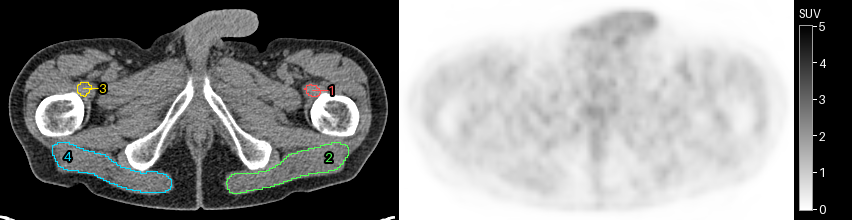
PET/CT with FDG, transverse slice; left: CT; right: PET, darker meaning more uptake.
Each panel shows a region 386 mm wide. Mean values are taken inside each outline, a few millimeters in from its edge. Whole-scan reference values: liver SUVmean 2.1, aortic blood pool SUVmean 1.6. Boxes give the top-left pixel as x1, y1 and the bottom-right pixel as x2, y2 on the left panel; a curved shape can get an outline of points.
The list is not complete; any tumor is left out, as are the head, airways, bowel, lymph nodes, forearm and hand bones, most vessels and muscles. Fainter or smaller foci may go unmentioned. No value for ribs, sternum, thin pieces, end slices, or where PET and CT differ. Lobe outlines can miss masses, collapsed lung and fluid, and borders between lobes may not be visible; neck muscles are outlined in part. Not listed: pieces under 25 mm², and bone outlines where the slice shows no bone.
The slice passes through the pelvis.
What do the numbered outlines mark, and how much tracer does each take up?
1: left iliopsoas
2: left gluteus maximus, SUVmean about 0.7
3: right iliopsoas
4: right gluteus maximus, SUVmean about 0.8
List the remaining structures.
Left ischium and pubic bone: outline 206,76 234,123 244,133 270,145 270,155 262,167 251,169 241,160 232,137 204,96; SUVmean about 0.9
Right ischium and pubic bone: outline 191,79 193,95 163,137 156,160 146,169 132,166 127,160 127,145 142,139 163,123 178,94; SUVmean about 0.9
Left femur: x1=311 y1=93 x2=359 y2=136; SUVmean about 0.6
Right femur: x1=35 y1=92 x2=83 y2=136; SUVmean about 0.6